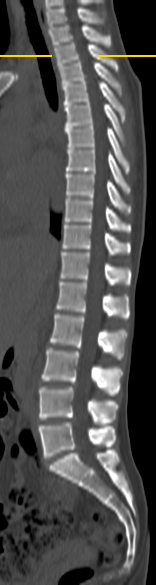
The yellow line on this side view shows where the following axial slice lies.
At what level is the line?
The line runs through the body of T3.
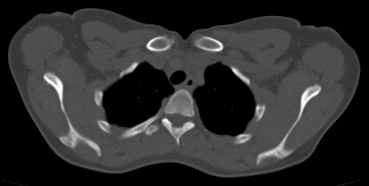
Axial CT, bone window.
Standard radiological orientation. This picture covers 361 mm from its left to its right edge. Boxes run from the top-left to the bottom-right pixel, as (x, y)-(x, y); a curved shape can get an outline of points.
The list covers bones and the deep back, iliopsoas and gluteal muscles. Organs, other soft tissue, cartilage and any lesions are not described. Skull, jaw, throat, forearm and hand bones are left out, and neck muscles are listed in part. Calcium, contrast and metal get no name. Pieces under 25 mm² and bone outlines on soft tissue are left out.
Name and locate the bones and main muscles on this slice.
T3 vertebra at (164, 90)-(194, 115) and (164, 123)-(194, 142). The part of T4 is at (146, 126)-(157, 134) and (161, 118)-(169, 123). The left 1st rib is at (231, 66)-(248, 84). Left 2nd rib: (256, 105)-(264, 120). Left 3rd rib at (234, 134)-(250, 143). Right 1st rib at (120, 60)-(138, 77). The right 2nd rib is at (95, 91)-(102, 106). The right 3rd rib is at (97, 121)-(110, 132). Right 4th rib at (123, 109)-(163, 137). Left clavicle at (194, 36)-(222, 51). Right clavicle at (146, 36)-(173, 52). The left scapula is at outline (315, 84) (320, 86) (320, 91) (305, 105) (286, 139) (285, 147) (289, 153) (258, 163) (258, 155) (275, 147) (287, 133) (297, 118) (302, 93). Right scapula: outline (47, 72) (61, 80) (63, 106) (72, 126) (98, 146) (99, 155) (84, 144) (71, 147) (60, 139) (67, 133) (68, 125) (56, 91) (44, 80). Left deep back muscles at (182, 131)-(210, 152). The right deep back muscles are at (143, 130)-(173, 150).